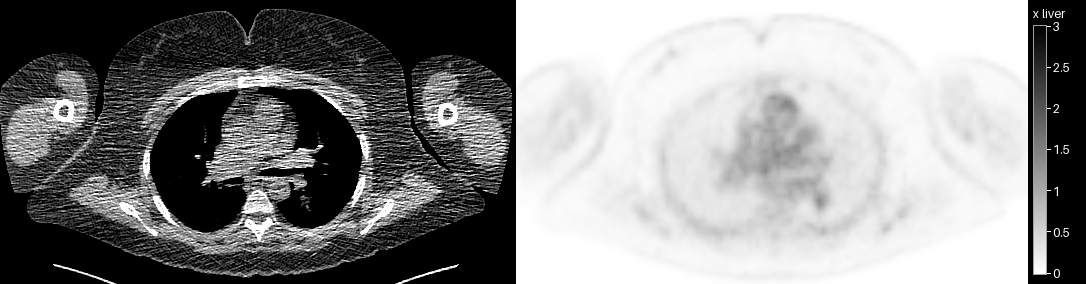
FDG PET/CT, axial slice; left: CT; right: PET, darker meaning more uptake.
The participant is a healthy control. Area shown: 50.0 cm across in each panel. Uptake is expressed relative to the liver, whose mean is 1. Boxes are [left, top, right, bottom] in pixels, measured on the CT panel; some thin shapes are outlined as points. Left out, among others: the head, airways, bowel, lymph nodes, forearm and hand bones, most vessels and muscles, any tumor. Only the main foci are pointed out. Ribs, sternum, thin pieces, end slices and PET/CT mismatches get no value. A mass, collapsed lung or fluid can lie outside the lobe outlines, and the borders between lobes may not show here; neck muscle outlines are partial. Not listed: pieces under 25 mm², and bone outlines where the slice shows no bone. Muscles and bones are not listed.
The slice passes through the chest.
Lower lobe of the left lung [278, 188, 349, 227]: about 0.5 x liver. Lower lobe of the right lung [173, 188, 244, 231]: about 0.3 x liver. Upper lobe of the left lung, [258, 88, 361, 197], about 0.3 x liver. Upper lobe of the right lung, [150, 92, 235, 211], about 0.3 x liver. Aorta, [225, 120, 254, 148] and [268, 178, 290, 200], about 0.9 x liver. Pulmonary trunk [254, 100, 279, 142]: about 1.0 x liver. Pulmonary artery, [217, 152, 254, 177], about 1.0 x liver.